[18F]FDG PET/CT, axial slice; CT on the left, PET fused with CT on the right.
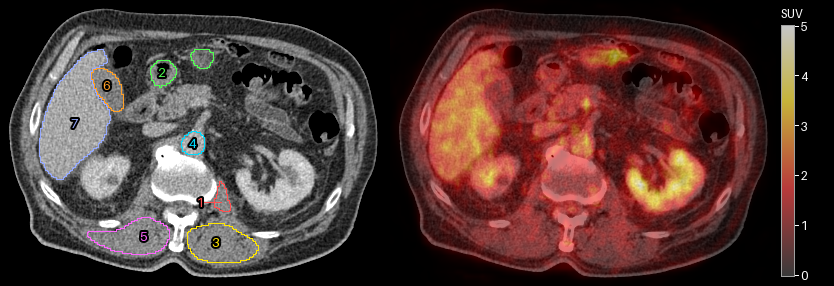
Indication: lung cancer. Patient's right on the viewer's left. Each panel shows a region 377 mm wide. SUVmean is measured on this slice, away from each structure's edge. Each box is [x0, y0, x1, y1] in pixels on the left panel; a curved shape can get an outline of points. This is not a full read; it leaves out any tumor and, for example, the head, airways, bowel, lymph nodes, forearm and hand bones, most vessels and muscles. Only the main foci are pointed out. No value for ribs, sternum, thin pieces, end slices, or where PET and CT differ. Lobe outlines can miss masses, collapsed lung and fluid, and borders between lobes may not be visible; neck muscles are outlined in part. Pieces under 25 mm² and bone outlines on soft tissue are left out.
Abdomen.
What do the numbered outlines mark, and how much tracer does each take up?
1: left psoas, SUVmean about 1.2
2: stomach, SUVmean about 1.6
3: left deep back muscles, SUVmean about 1.0
4: aorta, SUVmean about 2.5
5: right deep back muscles, SUVmean about 1.1
6: gallbladder, SUVmean about 1.5
7: liver, SUVmean about 2.5
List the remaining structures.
Left kidney: [236, 149, 313, 210]; SUVmean about 3.0
Right kidney: [80, 154, 130, 197]; SUVmean about 2.2
Pancreas: [157, 84, 210, 119]; SUVmean about 1.6
Inferior vena cava: [142, 121, 170, 136]; SUVmean about 1.9
Portal and splenic vein: [194, 98, 206, 105]
Right psoas: [137, 181, 150, 203]
Vertebrae (parts of two levels): [156, 146, 204, 171] and [153, 186, 215, 203] and [168, 214, 193, 250]; SUVmean about 1.6
Right ribs: [30, 103, 39, 131] and [40, 181, 59, 203] and [99, 220, 118, 227]
Left ribs: [348, 126, 353, 134] and [327, 188, 341, 210] and [256, 232, 280, 237]
Increased uptake in or close to the left kidney lies at [245, 179, 253, 189], [282, 184, 290, 189] and [287, 157, 292, 161]; brightest of these: peak SUV 4.9 in this picture.